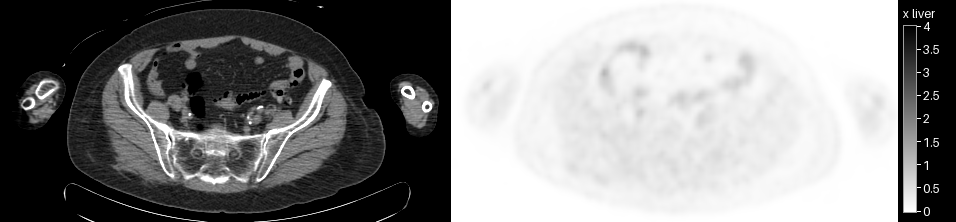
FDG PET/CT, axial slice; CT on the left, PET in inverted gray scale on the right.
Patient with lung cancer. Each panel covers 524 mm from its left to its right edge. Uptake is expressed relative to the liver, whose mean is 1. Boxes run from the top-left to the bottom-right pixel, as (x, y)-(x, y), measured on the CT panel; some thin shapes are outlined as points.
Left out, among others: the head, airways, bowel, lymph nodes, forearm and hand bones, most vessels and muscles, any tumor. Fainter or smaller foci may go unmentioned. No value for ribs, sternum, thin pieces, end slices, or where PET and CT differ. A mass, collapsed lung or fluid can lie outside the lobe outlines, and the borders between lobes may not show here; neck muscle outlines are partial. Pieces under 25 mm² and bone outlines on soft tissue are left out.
The slice passes through the pelvis.
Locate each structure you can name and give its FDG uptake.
| Structure | Location | Uptake |
|---|---|---|
| left iliac artery | (256, 106)-(262, 111) | - |
| right iliac artery | (182, 96)-(187, 102) | - |
| left iliac vein | (250, 114)-(261, 124) | - |
| right iliac vein | (182, 107)-(187, 115) | - |
| left paraspinal muscles | (222, 182)-(242, 191) | - |
| right paraspinal muscles | (184, 179)-(209, 189) | - |
| left gluteus maximus | (263, 149)-(329, 187) | about 0.3 x liver |
| right gluteus maximus | outline (111, 133) (147, 157) (164, 174) (166, 180) (150, 180) (125, 166) (112, 148) | about 0.3 x liver |
| left gluteus medius | outline (335, 96) (344, 104) (343, 127) (339, 136) (331, 142) (310, 147) (279, 161) (289, 142) (324, 120) | about 0.3 x liver |
| right gluteus medius | outline (107, 90) (113, 94) (119, 107) (148, 135) (154, 149) (153, 154) (149, 154) (107, 124) (102, 105) (103, 94) | about 0.4 x liver |
| left gluteus minimus | (313, 94)-(329, 122) and (296, 126)-(307, 134) | - |
| right gluteus minimus | outline (118, 78) (122, 85) (124, 99) (139, 120) (131, 116) (122, 107) (116, 87) (116, 79) | - |
| left iliopsoas muscle | outline (315, 84) (318, 86) (316, 94) (299, 119) (281, 127) (270, 126) (264, 113) (267, 107) (275, 107) (294, 115) | about 0.3 x liver |
| right iliopsoas muscle | (135, 88)-(182, 122) | about 0.4 x liver |
| left iliac bone | outline (323, 80) (329, 81) (330, 86) (322, 98) (317, 114) (308, 124) (287, 138) (266, 175) (257, 181) (259, 166) (255, 167) (263, 147) (264, 135) (270, 130) (284, 128) (299, 120) (311, 107) | about 0.4 x liver |
| right iliac bone | outline (125, 64) (130, 65) (135, 102) (147, 115) (169, 129) (167, 135) (173, 161) (172, 177) (161, 165) (148, 125) (130, 108) (125, 99) (124, 82) (118, 70) | about 0.4 x liver |
| sacrum | (170, 130)-(264, 183) | about 0.4 x liver |